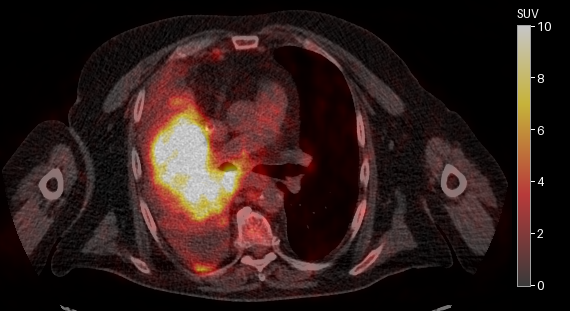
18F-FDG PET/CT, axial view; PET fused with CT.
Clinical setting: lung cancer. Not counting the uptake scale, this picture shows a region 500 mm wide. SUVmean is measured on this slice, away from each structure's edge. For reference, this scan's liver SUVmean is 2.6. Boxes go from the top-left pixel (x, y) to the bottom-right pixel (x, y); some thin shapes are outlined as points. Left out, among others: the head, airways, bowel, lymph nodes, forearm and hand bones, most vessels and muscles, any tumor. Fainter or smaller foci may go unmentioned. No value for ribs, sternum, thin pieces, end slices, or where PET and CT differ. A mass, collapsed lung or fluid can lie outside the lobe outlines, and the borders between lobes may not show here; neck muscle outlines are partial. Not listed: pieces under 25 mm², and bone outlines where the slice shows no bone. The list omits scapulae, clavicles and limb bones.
Thoracic level.
Outlined structures:
Left lower lobe: (284, 167) to (356, 257); SUVmean about 0.5, well below the liver
Left upper lobe: (277, 47) to (357, 177); SUVmean about 0.6, well below the liver
Aorta: (226, 100) to (257, 131) and (258, 186) to (283, 213); SUVmean about 1.4, below the liver
Pulmonary artery: (223, 80) to (287, 156) and (292, 183) to (299, 191); SUVmean about 2.0, below the liver
Left deep back muscles: (268, 263) to (299, 282); SUVmean about 0.8
Right deep back muscles: (223, 266) to (256, 283); SUVmean about 1.0
Sternum: (231, 35) to (257, 47)
Vertebrae (parts of two levels): (238, 208) to (274, 248) and (241, 255) to (275, 270) and (259, 274) to (264, 281); SUVmean about 2.9
Right ribs: (173, 49) to (183, 57) and (134, 92) to (143, 122) and (132, 150) to (140, 179) and (141, 201) to (157, 242) and (208, 245) to (241, 275)
Left ribs: (315, 49) to (340, 69) and (357, 115) to (364, 146) and (360, 161) to (368, 186) and (351, 201) to (365, 239) and outline (275, 250) (279, 250) (285, 257) (302, 262) (328, 265) (319, 269) (300, 269) (293, 266)
An area of increased uptake lies in the chest, right of the midline, covering (148, 97) to (252, 225); peak over SUV 10, where the scale ends. There is a focus of increased uptake in the chest, right of the midline, next to a right rib (peak SUV 6.7 in this picture), at (194, 263) to (214, 273).